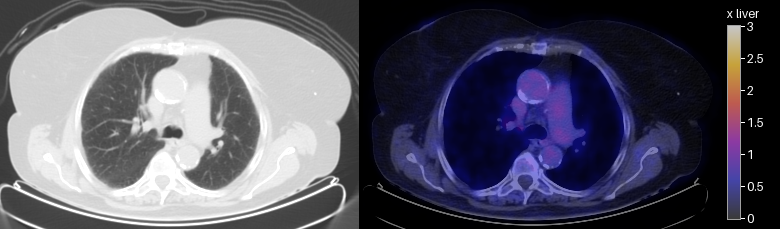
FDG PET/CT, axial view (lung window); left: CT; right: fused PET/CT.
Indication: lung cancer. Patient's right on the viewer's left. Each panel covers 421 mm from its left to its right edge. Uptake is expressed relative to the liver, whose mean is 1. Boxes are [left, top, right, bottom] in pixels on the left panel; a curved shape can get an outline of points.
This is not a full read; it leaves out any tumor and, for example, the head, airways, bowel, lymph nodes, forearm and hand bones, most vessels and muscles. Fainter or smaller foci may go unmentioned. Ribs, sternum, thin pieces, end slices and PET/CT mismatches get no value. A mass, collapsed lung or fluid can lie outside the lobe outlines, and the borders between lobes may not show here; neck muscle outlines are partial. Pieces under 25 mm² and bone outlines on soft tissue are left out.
Chest.
Anatomy and uptake:
- Left lower lobe: [185, 171, 189, 179]
- Right lower lobe: outline 163,141 164,145 151,157 137,181 116,188 102,182 145,159
- Left upper lobe: [187, 55, 260, 190]; mean uptake 0.2 times the liver's
- Right upper lobe: [80, 52, 177, 181]; mean uptake 0.2 times the liver's
- Aorta: [155, 69, 183, 99] and [176, 145, 198, 167]; mean uptake 0.8 times the liver's
- Pulmonary artery: [184, 89, 207, 143]; mean uptake 0.8 times the liver's
- Left deep back muscles: [167, 193, 195, 204]
- Right deep back muscles: [131, 192, 158, 205]; mean uptake 0.4 times the liver's
- Left scapula: [244, 147, 293, 198]
- Right scapula: [44, 153, 79, 190]
- Sternum: [167, 42, 184, 54]
- Vertebrae (parts of two levels): outline 161,154 165,154 171,162 174,181 188,193 166,188 170,178 162,173 153,179 157,189 152,188 136,195 135,192 150,180 152,160 and [161, 191, 168, 203]
- Right ribs: [120, 48, 137, 55] and [75, 84, 88, 127] and [75, 150, 91, 181] and outline 147,171 147,180 133,193 123,195 115,194 116,191 135,184
- Left ribs: [217, 51, 251, 91] and [260, 113, 266, 136] and [248, 152, 261, 174] and outline 177,169 181,176 194,186 206,191 219,192 218,196 203,195 190,191 177,179